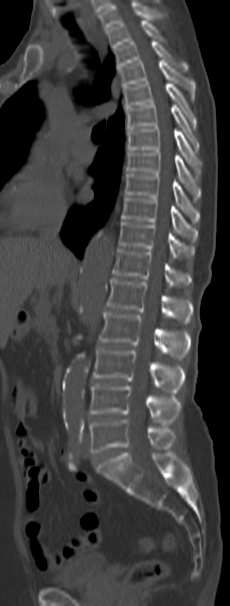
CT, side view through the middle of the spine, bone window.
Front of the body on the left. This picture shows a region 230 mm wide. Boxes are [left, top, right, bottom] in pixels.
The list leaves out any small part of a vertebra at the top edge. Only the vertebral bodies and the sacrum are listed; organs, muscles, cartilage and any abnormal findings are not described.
Vertebral bodies, top to bottom:
- C7: [95, 0, 105, 8] (cut by the top edge)
- T1: [100, 8, 119, 26]
- T2: [107, 26, 130, 46]
- T3: [115, 45, 136, 65]
- T4: [121, 65, 144, 83]
- T5: [124, 84, 150, 104]
- T6: [127, 105, 156, 128]
- T7: [129, 129, 159, 149]
- T8: [127, 153, 159, 173]
- T9: [126, 176, 158, 197]
- T10: [123, 198, 156, 221]
- T11: [120, 225, 153, 247]
- T12: [115, 251, 150, 276]
- L1: [109, 279, 145, 308]
- L2: [100, 313, 139, 342]
- L3: [95, 350, 133, 378]
- L4: [91, 386, 130, 413]
- L5: [90, 420, 128, 451]
- Sacrum and coccyx: [96, 450, 201, 578]